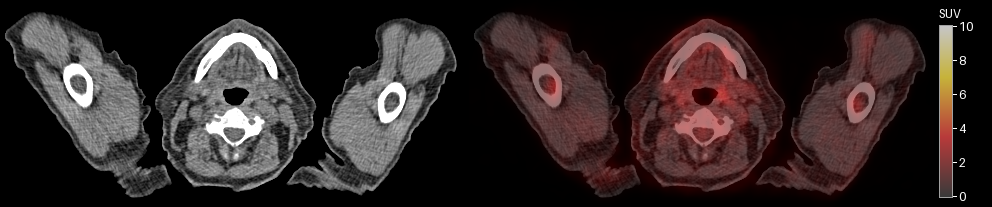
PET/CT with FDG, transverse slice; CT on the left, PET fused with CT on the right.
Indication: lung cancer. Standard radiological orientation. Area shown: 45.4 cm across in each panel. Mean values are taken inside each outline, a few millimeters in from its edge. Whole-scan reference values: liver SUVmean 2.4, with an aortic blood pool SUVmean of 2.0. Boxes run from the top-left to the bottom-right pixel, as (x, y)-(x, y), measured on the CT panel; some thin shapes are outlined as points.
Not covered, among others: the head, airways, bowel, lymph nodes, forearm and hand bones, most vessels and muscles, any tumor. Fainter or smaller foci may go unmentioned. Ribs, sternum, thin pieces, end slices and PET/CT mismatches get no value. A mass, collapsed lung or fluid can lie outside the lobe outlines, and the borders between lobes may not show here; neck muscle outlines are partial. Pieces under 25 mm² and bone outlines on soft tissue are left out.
Level of the upper cervical spine.
| Structure | Location | Uptake |
|---|---|---|
| left humerus | (378, 81)-(405, 122) | SUVmean about 1.6 |
| right humerus | (63, 63)-(92, 105) | SUVmean about 1.6 |
| cervical vertebra | (206, 108)-(263, 144) | SUVmean about 2.0 |
A focus of increased uptake lies at the level of the upper neck, left of the midline, in front of the spine, at (250, 89)-(256, 99); peak SUV 3.8 in this picture.